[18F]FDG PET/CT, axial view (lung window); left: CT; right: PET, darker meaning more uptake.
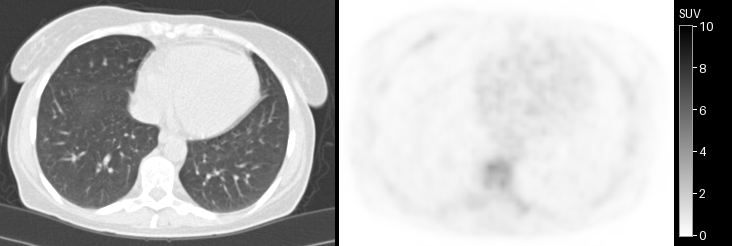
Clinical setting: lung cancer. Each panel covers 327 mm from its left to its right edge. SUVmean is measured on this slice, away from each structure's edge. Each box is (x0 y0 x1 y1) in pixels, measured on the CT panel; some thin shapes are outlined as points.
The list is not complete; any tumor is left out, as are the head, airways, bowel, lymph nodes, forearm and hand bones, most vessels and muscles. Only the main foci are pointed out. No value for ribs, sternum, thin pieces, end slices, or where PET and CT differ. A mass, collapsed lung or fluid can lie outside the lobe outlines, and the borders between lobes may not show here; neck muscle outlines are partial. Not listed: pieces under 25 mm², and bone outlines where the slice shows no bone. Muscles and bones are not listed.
The slice passes through the chest.
[{"structure": "left lower lobe", "location": "(179 91 289 211)", "uptake": "SUVmean about 0.4"}, {"structure": "right lower lobe", "location": "(36 83 159 208)", "uptake": "SUVmean about 0.4"}, {"structure": "right middle lobe", "location": "(47 34 155 91)", "uptake": "SUVmean about 0.3"}, {"structure": "left upper lobe", "location": "(250 52 283 96)"}, {"structure": "myocardium", "location": "outline 233,55 249,60 256,72 255,93 249,107 218,133 191,133 179,121 174,100 211,66", "uptake": "SUVmean about 1.0"}, {"structure": "right atrium", "location": "(137 75 169 113)", "uptake": "SUVmean about 1.2"}, {"structure": "left ventricle", "location": "(182 63 250 125)", "uptake": "SUVmean about 1.1"}, {"structure": "right ventricle", "location": "(154 45 232 96)", "uptake": "SUVmean about 1.1"}, {"structure": "aorta", "location": "(164 138 186 161)", "uptake": "SUVmean about 1.3"}, {"structure": "inferior vena cava", "location": "(130 103 159 122)"}]